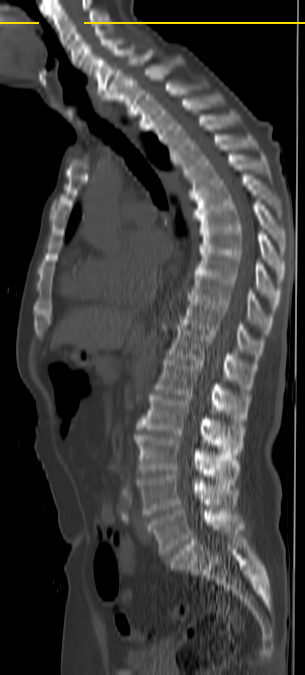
The yellow line on this side view shows where the following axial slice lies.
The slice is at C2.
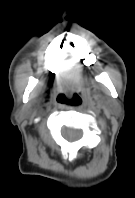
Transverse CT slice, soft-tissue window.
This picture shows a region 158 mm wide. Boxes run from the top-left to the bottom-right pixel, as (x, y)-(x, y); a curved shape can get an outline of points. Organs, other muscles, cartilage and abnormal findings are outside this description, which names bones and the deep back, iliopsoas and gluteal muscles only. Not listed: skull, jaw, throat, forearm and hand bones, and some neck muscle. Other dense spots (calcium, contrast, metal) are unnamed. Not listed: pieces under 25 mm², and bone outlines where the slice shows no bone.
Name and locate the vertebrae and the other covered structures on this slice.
[{"structure": "part of C1", "location": "(48, 114)-(52, 128)"}, {"structure": "C2", "location": "(49, 111)-(99, 160)"}]